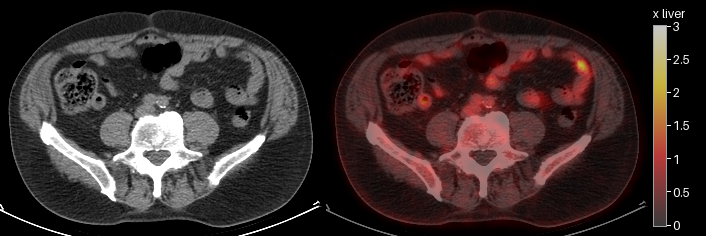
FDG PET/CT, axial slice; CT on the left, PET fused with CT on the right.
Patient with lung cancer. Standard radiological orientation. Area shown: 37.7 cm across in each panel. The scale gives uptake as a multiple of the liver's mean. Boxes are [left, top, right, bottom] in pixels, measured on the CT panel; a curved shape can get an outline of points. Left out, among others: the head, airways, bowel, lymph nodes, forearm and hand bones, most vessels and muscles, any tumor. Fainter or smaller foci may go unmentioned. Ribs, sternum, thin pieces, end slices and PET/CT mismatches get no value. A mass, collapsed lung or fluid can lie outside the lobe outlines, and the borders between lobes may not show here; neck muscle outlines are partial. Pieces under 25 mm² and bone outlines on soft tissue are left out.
Lower abdomen, at the iliac crests.
| Structure | Location | Uptake |
|---|---|---|
| left common iliac artery | [157, 96, 168, 107] | - |
| right common iliac artery | [144, 94, 157, 105] | - |
| right common iliac vein | [139, 107, 144, 112] | - |
| left deep back muscles | [164, 174, 204, 206] | mean uptake 0.3 times the liver's |
| right deep back muscles | [117, 172, 152, 207] | mean uptake 0.3 times the liver's |
| right gluteus medius | outline 48,148 54,149 85,170 94,180 94,185 87,186 58,168 47,155 | mean uptake 0.4 times the liver's |
| left psoas | [184, 112, 216, 146] | mean uptake 0.3 times the liver's |
| right psoas | [101, 112, 130, 146] | mean uptake 0.4 times the liver's |
| left ilium | outline 259,135 263,135 264,139 258,148 232,166 215,185 211,184 208,178 216,163 | mean uptake 0.6 times the liver's |
| right ilium | outline 44,122 73,149 103,164 114,182 114,200 102,192 99,183 89,172 41,138 40,131 | mean uptake 0.7 times the liver's |
| vertebra | outline 164,113 171,113 178,119 183,146 201,155 180,167 169,166 160,177 159,195 155,196 154,180 148,173 139,172 135,162 128,164 114,157 131,146 132,133 141,118 156,118 | mean uptake 0.7 times the liver's |